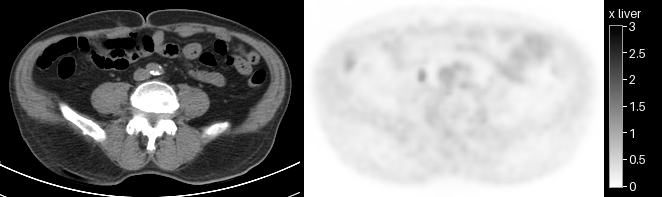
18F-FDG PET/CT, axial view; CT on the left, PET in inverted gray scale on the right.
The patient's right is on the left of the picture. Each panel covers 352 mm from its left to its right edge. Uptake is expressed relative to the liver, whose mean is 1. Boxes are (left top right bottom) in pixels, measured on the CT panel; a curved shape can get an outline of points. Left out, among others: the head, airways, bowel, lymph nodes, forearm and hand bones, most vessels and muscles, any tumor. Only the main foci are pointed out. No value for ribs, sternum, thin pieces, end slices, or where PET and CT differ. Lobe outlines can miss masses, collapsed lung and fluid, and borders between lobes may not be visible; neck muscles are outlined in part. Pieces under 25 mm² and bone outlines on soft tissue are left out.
Lower abdomen, at the iliac crests.
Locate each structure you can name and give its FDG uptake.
On this slice:
Left common iliac artery: (156 67 163 74)
Right common iliac artery: (147 64 155 73)
IVC: (135 70 146 79)
Left paraspinal muscles: (157 129 201 167); about 0.3 x liver
Right paraspinal muscles: (105 126 145 166); about 0.3 x liver
Left psoas muscle: (179 85 206 116); about 0.3 x liver
Right psoas muscle: (92 83 128 113); about 0.3 x liver
Left iliac bone: (207 123 227 134)
Right iliac bone: outline 63,106 97,125 103,131 104,138 97,140 83,133 76,124 65,117; about 0.4 x liver
Vertebrae (parts of two levels): (132 82 177 112) and (127 118 140 133) and outline 142,120 154,129 160,122 170,129 169,133 164,130 155,137 152,149 147,148 148,136 141,130 136,131 135,126 and (163 120 176 133); about 0.5 x liver